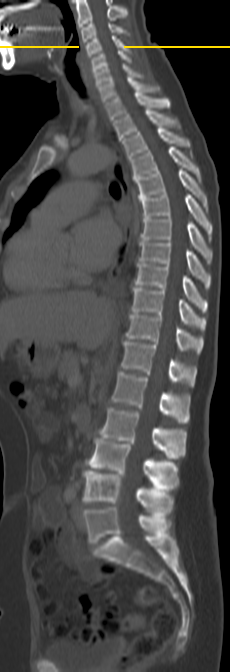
The yellow line on this side view shows where the following axial slice lies.
The line runs through the body of C4.
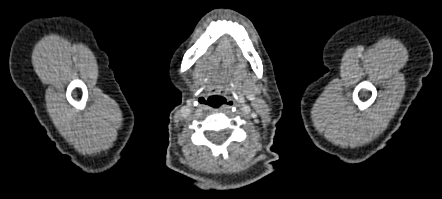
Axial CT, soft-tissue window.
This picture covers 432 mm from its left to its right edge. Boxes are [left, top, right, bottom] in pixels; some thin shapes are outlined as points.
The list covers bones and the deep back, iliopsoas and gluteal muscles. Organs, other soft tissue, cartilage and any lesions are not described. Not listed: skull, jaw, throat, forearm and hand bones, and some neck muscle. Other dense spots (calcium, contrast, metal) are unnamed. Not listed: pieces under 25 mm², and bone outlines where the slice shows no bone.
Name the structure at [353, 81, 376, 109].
Left humerus.
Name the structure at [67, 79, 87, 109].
Right humerus.
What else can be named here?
C4 vertebra: outline 219,113 230,119 230,126 202,130 202,135 216,146 222,146 233,134 237,126 233,118 238,116 244,121 238,127 244,132 244,138 228,142 225,146 227,157 223,157 222,152 214,154 204,143 194,143 196,130 189,126 193,121 202,122